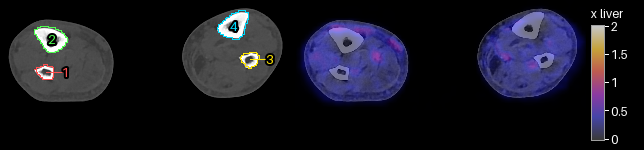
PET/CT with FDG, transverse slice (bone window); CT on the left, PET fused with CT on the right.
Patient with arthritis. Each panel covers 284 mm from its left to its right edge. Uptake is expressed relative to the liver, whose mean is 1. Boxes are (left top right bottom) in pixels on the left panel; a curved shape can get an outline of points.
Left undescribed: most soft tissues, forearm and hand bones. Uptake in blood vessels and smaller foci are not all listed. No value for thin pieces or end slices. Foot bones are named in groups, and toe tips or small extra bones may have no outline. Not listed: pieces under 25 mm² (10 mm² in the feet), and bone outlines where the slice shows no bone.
The slice passes through the lower legs.
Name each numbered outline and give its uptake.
1: right fibula
2: right tibia, mean uptake 0.2 times the liver's
3: left fibula
4: left tibia, mean uptake 0.2 times the liver's